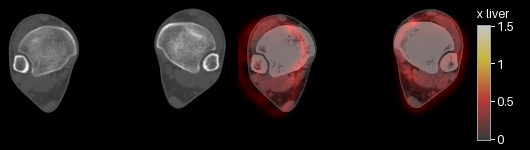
FDG PET/CT, axial slice (bone window); left: CT; right: fused PET/CT.
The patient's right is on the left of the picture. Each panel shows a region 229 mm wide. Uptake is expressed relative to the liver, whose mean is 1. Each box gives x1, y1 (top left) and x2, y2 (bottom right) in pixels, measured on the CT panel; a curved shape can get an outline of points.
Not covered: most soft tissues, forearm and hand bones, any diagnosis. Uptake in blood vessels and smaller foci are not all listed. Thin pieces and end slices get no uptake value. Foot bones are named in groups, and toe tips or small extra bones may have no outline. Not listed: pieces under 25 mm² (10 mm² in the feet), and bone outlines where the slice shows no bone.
The slice passes through the ankles or feet.
Left fibula, x1=202 y1=52 x2=219 y2=71, mean uptake 0.2 times the liver's. Right fibula x1=13 y1=54 x2=29 y2=73: mean uptake 0.2 times the liver's. The left tibia is at x1=156 y1=22 x2=215 y2=73, mean uptake 0.1 times the liver's. The right tibia is at x1=18 y1=25 x2=76 y2=76, mean uptake 0.1 times the liver's.